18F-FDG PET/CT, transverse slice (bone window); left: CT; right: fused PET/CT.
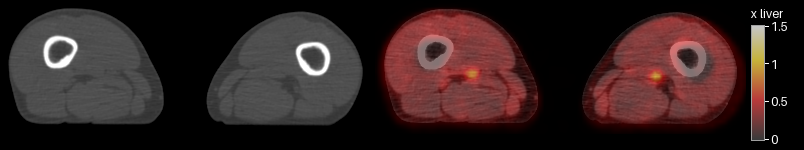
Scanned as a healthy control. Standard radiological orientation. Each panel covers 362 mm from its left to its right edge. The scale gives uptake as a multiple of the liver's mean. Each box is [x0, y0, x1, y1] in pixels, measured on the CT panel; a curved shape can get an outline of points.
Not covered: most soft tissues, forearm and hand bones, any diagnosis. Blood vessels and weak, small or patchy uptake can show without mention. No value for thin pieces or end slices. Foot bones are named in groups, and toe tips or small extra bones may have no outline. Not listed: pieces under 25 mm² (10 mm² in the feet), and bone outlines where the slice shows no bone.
Thighs.
The left femur is at [295, 41, 330, 76], mean uptake 0.1 times the liver's. The right femur is at [42, 34, 77, 69], mean uptake 0.1 times the liver's.